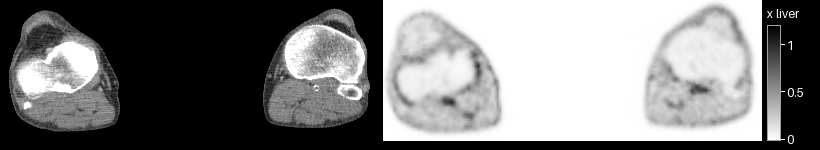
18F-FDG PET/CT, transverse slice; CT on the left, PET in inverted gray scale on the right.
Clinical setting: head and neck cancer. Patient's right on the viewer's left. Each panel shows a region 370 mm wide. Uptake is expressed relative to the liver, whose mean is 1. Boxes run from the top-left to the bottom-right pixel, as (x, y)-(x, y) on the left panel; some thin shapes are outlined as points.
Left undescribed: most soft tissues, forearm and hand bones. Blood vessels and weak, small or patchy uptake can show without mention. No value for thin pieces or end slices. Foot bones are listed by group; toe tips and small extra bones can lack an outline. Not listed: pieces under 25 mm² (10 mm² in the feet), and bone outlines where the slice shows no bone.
Knee region.
Anatomy and uptake:
- Left fibula: (337, 84)-(361, 100); mean uptake 0.1 times the liver's
- Right fibula: (24, 102)-(31, 108)
- Left tibia: (284, 25)-(364, 83); mean uptake 0.1 times the liver's
- Right tibia: (16, 39)-(97, 98); mean uptake 0.1 times the liver's